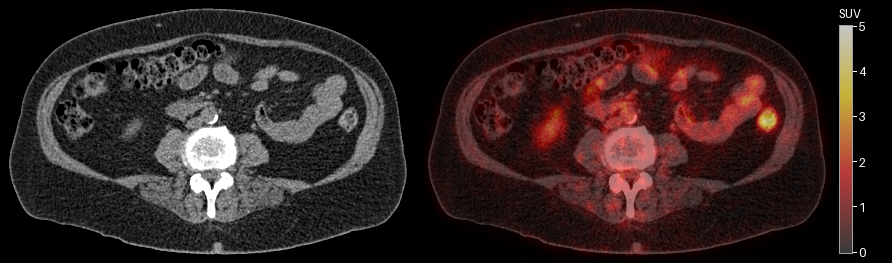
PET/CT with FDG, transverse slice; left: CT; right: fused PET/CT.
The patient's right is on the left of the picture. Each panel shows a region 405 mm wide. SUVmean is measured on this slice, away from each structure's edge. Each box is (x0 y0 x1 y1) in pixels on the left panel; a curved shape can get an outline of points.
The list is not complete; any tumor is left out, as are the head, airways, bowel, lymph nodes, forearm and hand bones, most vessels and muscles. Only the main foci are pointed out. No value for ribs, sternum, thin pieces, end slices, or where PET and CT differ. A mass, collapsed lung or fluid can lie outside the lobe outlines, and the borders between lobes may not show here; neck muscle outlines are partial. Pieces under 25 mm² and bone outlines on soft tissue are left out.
The slice passes through the abdomen.
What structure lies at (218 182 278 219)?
Left paraspinal muscles, mean SUV 0.6.
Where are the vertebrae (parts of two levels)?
At (188 126 235 168) and (221 173 232 185) and (190 174 200 190) and outline 198,179 204,180 212,191 221,179 226,180 229,185 219,188 215,194 214,216 208,216 205,191 196,192.
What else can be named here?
IVC: (187 117 201 127)
Aorta: (201 106 217 122); mean SUV 2.0
Right psoas muscle: (156 129 181 172); mean SUV 0.7
Left psoas muscle: (239 134 266 167); mean SUV 0.9
Right kidney: (124 120 140 136)
Right paraspinal muscles: (144 186 203 219); mean SUV 0.7
There is also increased uptake at (344 119 353 123) (SUV up to 4.3 here), outside the named organs.